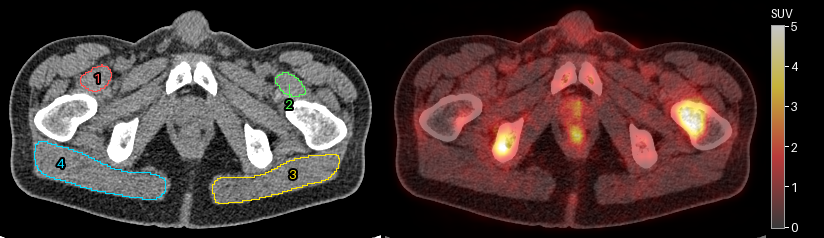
[18F]FDG PET/CT, axial slice; CT on the left, PET fused with CT on the right.
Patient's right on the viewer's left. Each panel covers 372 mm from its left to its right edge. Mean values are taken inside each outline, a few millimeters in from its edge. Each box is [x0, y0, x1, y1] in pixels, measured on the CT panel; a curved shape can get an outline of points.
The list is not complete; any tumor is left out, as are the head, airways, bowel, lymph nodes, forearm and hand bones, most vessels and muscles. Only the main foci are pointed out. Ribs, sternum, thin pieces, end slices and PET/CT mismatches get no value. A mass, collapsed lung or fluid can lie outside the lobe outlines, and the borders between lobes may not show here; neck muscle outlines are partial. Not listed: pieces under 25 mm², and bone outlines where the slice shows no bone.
Pelvis.
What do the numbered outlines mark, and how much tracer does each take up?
1: right iliopsoas, SUVmean 0.9
2: left iliopsoas, SUVmean 1.0
3: left gluteus maximus, SUVmean 0.7
4: right gluteus maximus, SUVmean 0.6
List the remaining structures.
Left ischium: [245, 124, 271, 168]; SUVmean 1.5
Left pubic body: [194, 61, 216, 96]; SUVmean 1.8
Right ischium: [108, 118, 137, 162]; SUVmean 3.2
Right hip bone: [166, 61, 190, 94]; SUVmean 1.7
Left femur: [285, 100, 346, 150]; SUVmean 0.9 away from the focus
Right femur: [35, 93, 97, 141]; SUVmean 0.8
Focal uptake in the left femur, at [296, 107, 315, 131]: peak above SUV 5, the top of the scale.